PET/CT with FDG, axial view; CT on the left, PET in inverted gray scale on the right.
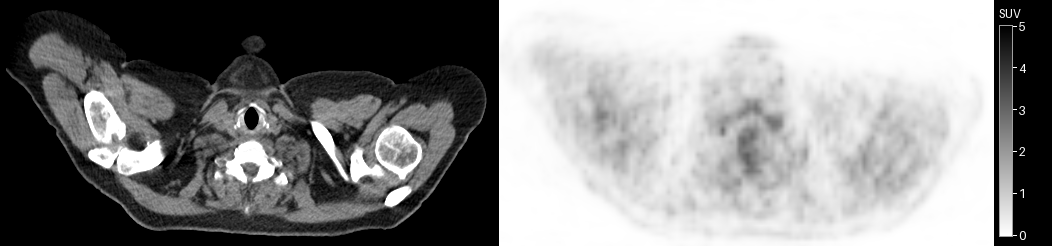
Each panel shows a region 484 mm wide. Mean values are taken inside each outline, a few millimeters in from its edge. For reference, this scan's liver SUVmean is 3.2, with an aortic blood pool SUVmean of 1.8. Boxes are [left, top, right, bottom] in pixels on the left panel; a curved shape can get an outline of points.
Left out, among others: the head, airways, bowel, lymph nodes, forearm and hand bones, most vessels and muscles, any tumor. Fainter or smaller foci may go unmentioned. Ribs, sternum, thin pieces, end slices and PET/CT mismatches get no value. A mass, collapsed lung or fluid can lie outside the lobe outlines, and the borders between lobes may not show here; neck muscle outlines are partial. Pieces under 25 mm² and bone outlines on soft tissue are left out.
Level of the thoracic inlet.
The right thyroid lobe is at [226, 120, 234, 134]. Left deep back muscles [254, 182, 282, 210]: SUVmean about 1.1. The right deep back muscles are at [214, 179, 242, 206], SUVmean about 1.4. Left clavicle: outline 311,122 318,123 327,131 334,155 349,179 340,173 332,154 316,135. The right clavicle is at [117, 142, 162, 173], SUVmean about 1.1. Left humerus [375, 126, 420, 178]: SUVmean about 1.2. Right humerus, [84, 90, 125, 145], SUVmean about 1.7. The left scapula is at [350, 148, 389, 182] and [385, 186, 409, 206], SUVmean about 1.3. Right scapula, [89, 140, 122, 168], SUVmean about 1.3. Vertebrae (parts of three levels) at [240, 142, 260, 149] and [215, 148, 282, 181] and [275, 173, 287, 184].